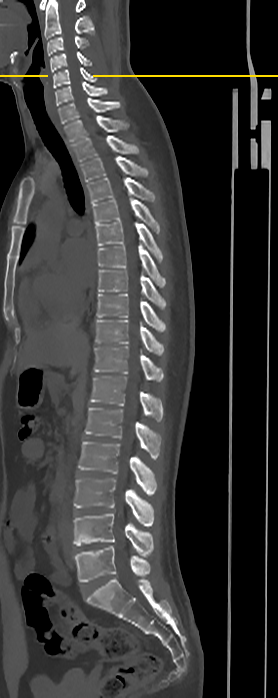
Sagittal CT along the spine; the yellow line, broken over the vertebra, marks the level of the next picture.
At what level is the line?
The line crosses the C5 vertebral body.
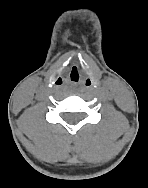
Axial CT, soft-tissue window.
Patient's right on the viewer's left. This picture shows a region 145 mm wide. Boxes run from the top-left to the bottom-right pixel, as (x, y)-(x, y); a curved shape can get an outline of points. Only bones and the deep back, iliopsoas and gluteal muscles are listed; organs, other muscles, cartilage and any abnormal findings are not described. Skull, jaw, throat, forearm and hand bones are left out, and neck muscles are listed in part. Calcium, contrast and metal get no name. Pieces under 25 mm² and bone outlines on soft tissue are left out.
The C5 vertebra is at (44, 95)-(101, 137).